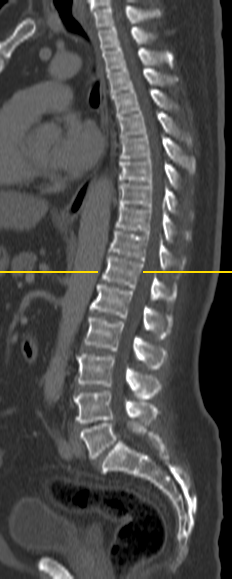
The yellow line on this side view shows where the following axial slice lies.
The line runs through the body of T12.
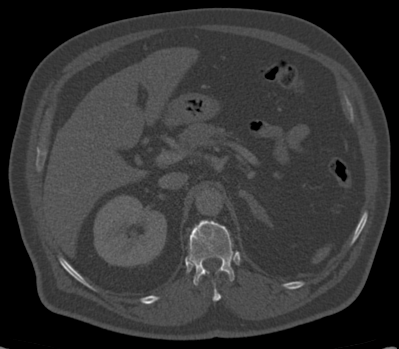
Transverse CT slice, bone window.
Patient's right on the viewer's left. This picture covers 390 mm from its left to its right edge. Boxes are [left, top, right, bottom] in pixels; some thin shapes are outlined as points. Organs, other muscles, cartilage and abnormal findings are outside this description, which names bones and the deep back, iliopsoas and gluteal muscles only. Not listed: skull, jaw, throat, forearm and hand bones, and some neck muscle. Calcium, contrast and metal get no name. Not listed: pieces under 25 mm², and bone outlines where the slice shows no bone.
[{"structure": "part of T11", "location": "[213, 288, 220, 300]"}, {"structure": "T12 vertebra", "location": "[190, 221, 234, 284]"}, {"structure": "left 10th rib", "location": "[352, 210, 366, 243]"}, {"structure": "left 11th rib", "location": "[284, 281, 303, 287]"}, {"structure": "left 12th rib", "location": "[233, 252, 240, 264]"}, {"structure": "right 9th rib", "location": "[36, 148, 46, 169]"}, {"structure": "right 10th rib", "location": "[58, 256, 94, 289]"}, {"structure": "right 11th rib", "location": "[139, 296, 157, 303]"}, {"structure": "right 12th rib", "location": "[186, 260, 192, 271]"}, {"structure": "left deep back muscles", "location": "[222, 274, 291, 315]"}, {"structure": "right deep back muscles", "location": "[139, 282, 209, 321]"}]